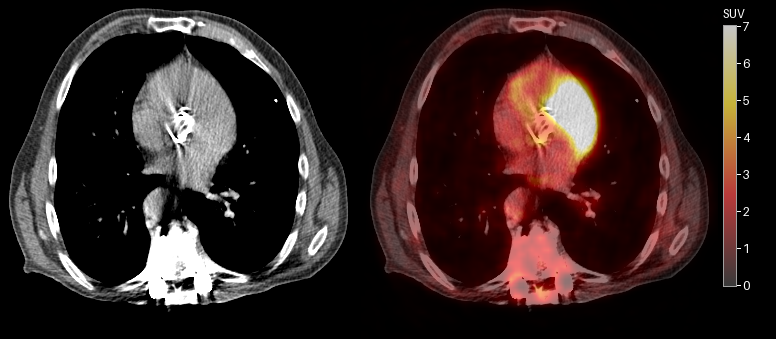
PET/CT with FDG, axial view; CT on the left, PET fused with CT on the right.
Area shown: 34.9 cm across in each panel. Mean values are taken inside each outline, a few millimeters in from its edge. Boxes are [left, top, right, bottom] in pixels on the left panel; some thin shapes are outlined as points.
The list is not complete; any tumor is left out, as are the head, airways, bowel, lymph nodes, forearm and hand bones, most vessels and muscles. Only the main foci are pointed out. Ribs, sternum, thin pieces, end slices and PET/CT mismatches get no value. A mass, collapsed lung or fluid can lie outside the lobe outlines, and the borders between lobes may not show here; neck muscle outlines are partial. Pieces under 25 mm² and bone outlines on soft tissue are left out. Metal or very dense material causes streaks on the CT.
The slice passes through the chest.
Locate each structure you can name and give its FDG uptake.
The lower lobe of the left lung is at [183, 165, 297, 271], mean SUV 0.7. Lower lobe of the right lung [55, 153, 162, 283]: mean SUV 0.7. The middle lobe of the right lung is at [57, 34, 177, 160], mean SUV 0.5. Upper lobe of the left lung, [186, 36, 299, 178], mean SUV 0.6. The upper lobe of the right lung is at [153, 31, 182, 49]. The heart muscle is at [190, 81, 236, 149], above the display maximum of SUV 7. Left atrium [157, 136, 217, 180]: mean SUV 2.3. Right atrium [129, 96, 162, 149]: mean SUV 2.2. The left ventricle is at [192, 108, 220, 144], mean SUV 5.4. The right ventricle is at [149, 58, 216, 106], mean SUV 3.3. The aorta is at [144, 190, 165, 218], mean SUV 2.2. The right paraspinal muscles are at [138, 296, 149, 303]. Left scapula at [309, 227, 326, 254]. Sternum at [151, 17, 191, 32]. Vertebrae (parts of two levels) [150, 224, 196, 278] and [173, 285, 181, 293]: mean SUV 2.2. Right ribs at [57, 67, 76, 109] and [49, 159, 56, 184] and [46, 204, 59, 238] and outline 60,253 66,256 79,270 92,289 84,286 67,271 61,260 and [119, 266, 149, 289]. Left ribs: [241, 51, 268, 72] and [287, 96, 299, 123] and [298, 155, 306, 178] and [295, 191, 305, 214] and [272, 232, 296, 269] and [209, 263, 245, 281].